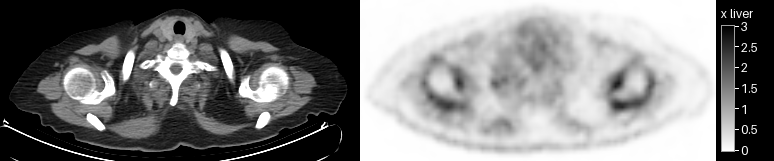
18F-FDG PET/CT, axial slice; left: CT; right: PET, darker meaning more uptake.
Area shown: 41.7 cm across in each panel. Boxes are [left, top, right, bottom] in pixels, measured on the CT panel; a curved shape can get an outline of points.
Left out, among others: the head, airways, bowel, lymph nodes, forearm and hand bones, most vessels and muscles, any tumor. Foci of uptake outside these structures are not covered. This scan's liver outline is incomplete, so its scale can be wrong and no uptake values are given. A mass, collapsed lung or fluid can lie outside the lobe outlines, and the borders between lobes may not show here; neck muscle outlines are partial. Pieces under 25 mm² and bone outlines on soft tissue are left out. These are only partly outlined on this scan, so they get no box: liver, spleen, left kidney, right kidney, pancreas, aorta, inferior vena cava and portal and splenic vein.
Lower neck and top of the chest.
The left thyroid lobe is at [185, 23, 194, 41]. Right thyroid lobe at [162, 20, 174, 39]. Left deep back muscles: [180, 82, 197, 103]. The right deep back muscles are at [152, 79, 169, 103]. Left clavicle: [222, 53, 232, 76]. Right clavicle: [123, 54, 132, 79]. The left humerus is at [259, 66, 288, 101]. Right humerus: [64, 67, 95, 102]. The left scapula is at [239, 78, 267, 102] and [257, 111, 270, 127]. Right scapula at [86, 75, 115, 104] and [86, 113, 103, 129]. The vertebrae (parts of three levels) are at [167, 44, 189, 58] and outline 167,58 197,63 202,69 198,73 189,73 180,82 173,105 171,83 160,72 151,69 154,63 160,63 and [149, 81, 155, 86]. Right rib: [140, 60, 154, 68]. The left rib is at [197, 61, 215, 70].